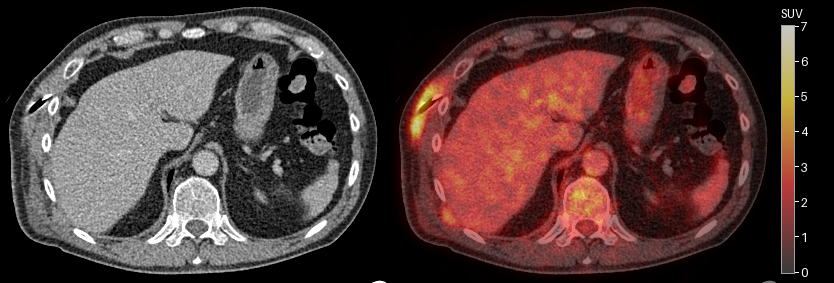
PET/CT with FDG, transverse slice; CT on the left, PET fused with CT on the right.
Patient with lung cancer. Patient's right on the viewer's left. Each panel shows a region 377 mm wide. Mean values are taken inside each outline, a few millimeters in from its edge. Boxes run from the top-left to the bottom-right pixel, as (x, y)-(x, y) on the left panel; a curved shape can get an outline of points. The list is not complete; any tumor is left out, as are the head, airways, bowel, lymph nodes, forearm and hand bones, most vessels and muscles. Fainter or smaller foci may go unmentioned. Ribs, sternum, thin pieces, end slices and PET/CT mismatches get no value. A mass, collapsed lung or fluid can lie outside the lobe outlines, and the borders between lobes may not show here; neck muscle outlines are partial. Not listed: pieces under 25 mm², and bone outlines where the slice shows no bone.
The slice passes through the abdomen.
The liver is at (51, 50)-(233, 232), SUVmean 2.4. The right lower lobe is at (168, 171)-(172, 183). Spleen (299, 160)-(338, 220): SUVmean 2.1. The stomach is at (233, 54)-(278, 143), SUVmean 2.0. Aorta, (193, 150)-(218, 175), SUVmean 2.5. Inferior vena cava: (161, 140)-(173, 150). Portal and splenic vein at (273, 164)-(283, 175). Left deep back muscles, (202, 242)-(272, 263), SUVmean 1.0. The right deep back muscles are at (122, 242)-(192, 263), SUVmean 1.1. Vertebrae (parts of two levels) (167, 177)-(226, 246) and (193, 257)-(200, 263): SUVmean 2.9 outside the focus. Right ribs at (64, 60)-(81, 78) and (48, 99)-(58, 113) and (42, 134)-(49, 150) and (45, 180)-(55, 201) and (148, 217)-(174, 243) and (74, 230)-(95, 243). Left ribs: (311, 47)-(324, 59) and (336, 74)-(347, 89) and (350, 114)-(358, 130) and (348, 162)-(357, 186) and (221, 216)-(244, 240) and (305, 222)-(324, 236).
Focal uptake in the spine, at (183, 190)-(194, 198): peak SUV 4.8 in this picture.
There is also increased uptake at (21, 87)-(43, 135) (peak SUV 6.3 in this picture), outside the named organs.